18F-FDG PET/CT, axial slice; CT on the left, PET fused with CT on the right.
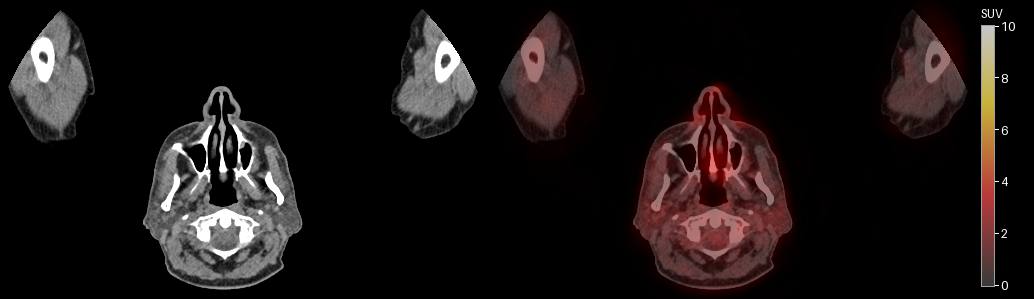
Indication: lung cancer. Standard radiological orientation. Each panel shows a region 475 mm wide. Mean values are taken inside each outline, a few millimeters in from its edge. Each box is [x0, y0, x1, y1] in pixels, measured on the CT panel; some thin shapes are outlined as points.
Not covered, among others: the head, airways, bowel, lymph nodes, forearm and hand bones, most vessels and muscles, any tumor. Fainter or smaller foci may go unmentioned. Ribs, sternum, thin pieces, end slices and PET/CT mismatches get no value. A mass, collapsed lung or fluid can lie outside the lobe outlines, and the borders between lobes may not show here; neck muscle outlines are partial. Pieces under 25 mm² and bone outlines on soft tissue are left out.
Level of the upper cervical spine.
On this slice:
- Left humerus: [435, 41, 459, 83]; mean SUV 0.9
- Right humerus: [32, 37, 53, 82]; mean SUV 1.4
- Cervical vertebrae (parts of two levels): outline 223,209 257,223 251,229 251,239 241,242 241,226 235,224 235,218 228,214 217,217 214,224 206,226 208,239 203,241 198,237 197,228 192,223 and [220, 217, 229, 227] and [212, 249, 236, 257]; mean SUV 1.8